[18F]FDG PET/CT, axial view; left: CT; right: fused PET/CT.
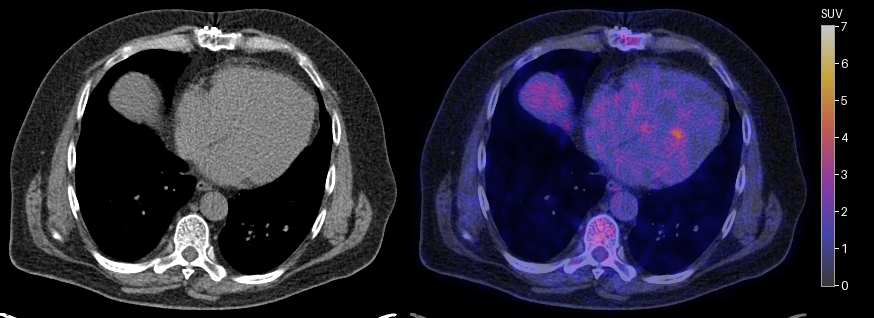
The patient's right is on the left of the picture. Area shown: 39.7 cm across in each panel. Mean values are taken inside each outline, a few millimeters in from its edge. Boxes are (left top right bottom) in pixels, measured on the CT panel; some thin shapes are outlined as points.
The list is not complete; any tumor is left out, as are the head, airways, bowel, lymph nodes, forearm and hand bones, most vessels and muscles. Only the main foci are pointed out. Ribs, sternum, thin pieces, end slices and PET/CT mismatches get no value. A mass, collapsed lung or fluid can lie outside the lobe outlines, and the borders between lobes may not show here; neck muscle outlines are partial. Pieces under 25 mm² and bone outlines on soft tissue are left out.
Level of the lung bases and upper abdomen.
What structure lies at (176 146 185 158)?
Inferior vena cava.
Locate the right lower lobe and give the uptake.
At (76 104 193 260); SUVmean 0.5.
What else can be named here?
Right ventricle: (205 67 290 126); SUVmean 1.6
Left atrium: (199 141 247 181); SUVmean 1.6
Myocardium: outline 285,82 293,82 312,96 315,102 312,134 306,148 286,171 265,180 251,180 246,173 272,166 296,143 307,120 307,104 296,92 280,92 227,137 225,126 260,92; SUVmean 1.3
Sternum: (198 31 236 50)
Left upper lobe: outline 319,93 332,130 329,163 291,171 319,134; SUVmean 0.6
Left ventricle: (228 92 306 172); SUVmean 1.8
Right deep back muscles: (139 269 181 286); SUVmean 1.1
Liver: (109 73 158 120); SUVmean 2.3
Right middle lobe: outline 146,50 184,55 185,63 173,79 169,100 166,101 161,78 130,69 112,82 105,95 105,108 83,117 103,76 114,65; SUVmean 0.5
Aorta: (200 192 227 220); SUVmean 1.5
Left deep back muscles: (191 272 235 294); SUVmean 1.0
Left lower lobe: (219 164 327 274); SUVmean 0.7
Right atrium: (174 89 224 158); SUVmean 1.7
Vertebrae (parts of two levels): outline 188,215 199,216 207,226 205,257 219,270 219,280 214,280 202,266 191,263 199,257 192,245 185,246 179,253 187,263 174,263 164,271 154,271 159,259 176,249 177,224 and (183 269 193 277); SUVmean 2.3
Left ribs: (300 59 322 89) and (333 113 339 145) and (325 166 333 194) and (311 210 324 238) and (208 248 226 276) and (233 270 281 283)
Right ribs: (106 53 127 64) and (77 84 88 118) and (68 144 75 172) and (68 187 78 218) and outline 96,253 108,261 119,264 142,264 160,258 142,271 122,272 106,268 99,262